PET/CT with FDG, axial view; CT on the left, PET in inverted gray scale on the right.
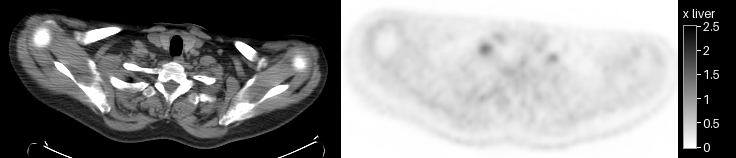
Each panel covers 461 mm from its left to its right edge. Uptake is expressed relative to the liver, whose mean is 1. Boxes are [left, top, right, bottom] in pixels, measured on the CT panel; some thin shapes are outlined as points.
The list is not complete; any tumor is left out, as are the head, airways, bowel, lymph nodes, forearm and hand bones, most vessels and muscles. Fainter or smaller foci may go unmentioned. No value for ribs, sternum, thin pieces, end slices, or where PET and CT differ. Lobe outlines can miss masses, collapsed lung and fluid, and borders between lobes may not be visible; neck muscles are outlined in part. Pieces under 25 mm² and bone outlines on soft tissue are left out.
Lower neck and top of the chest.
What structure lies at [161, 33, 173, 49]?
Right thyroid lobe.
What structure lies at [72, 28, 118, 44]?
Right clavicle.
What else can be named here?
Vertebrae (parts of three levels): [164, 62, 183, 70] and [155, 70, 193, 103] and [143, 87, 154, 96] and [189, 94, 197, 103]; mean uptake 0.6 times the liver's
Left clavicle: [237, 43, 255, 59]
Left ribs: [192, 75, 215, 83] and [198, 94, 211, 100]
Left scapula: outline 296,49 303,51 306,56 308,61 306,74 282,91 267,98 251,115 229,122 223,120 237,100 238,94 247,86 257,86 263,80 263,71 258,66 262,57 277,57; mean uptake 0.3 times the liver's
Right ribs: outline 125,62 128,62 139,68 149,70 159,69 159,71 157,73 140,70 129,70 124,66 123,63 and [111, 77, 148, 90]
Left deep back muscles: [171, 97, 193, 119]; mean uptake 0.4 times the liver's
Right scapula: outline 45,21 52,21 62,28 70,37 71,47 75,54 84,63 93,64 99,74 100,88 106,95 108,104 106,109 102,110 83,100 76,93 70,80 49,60 41,47 43,31 40,26; mean uptake 0.3 times the liver's
Right deep back muscles: [141, 94, 162, 115]; mean uptake 0.4 times the liver's
Right humerus: [34, 27, 42, 47]
Left thyroid lobe: [182, 34, 194, 51]